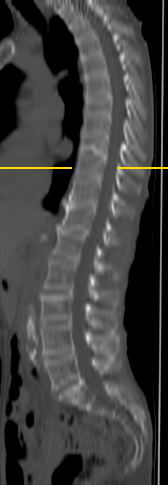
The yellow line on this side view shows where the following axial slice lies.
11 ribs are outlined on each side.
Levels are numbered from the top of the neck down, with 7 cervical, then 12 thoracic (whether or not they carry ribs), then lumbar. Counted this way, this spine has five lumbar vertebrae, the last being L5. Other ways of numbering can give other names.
The line runs through the body of T10.
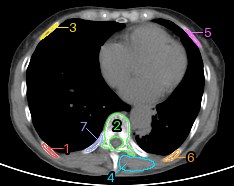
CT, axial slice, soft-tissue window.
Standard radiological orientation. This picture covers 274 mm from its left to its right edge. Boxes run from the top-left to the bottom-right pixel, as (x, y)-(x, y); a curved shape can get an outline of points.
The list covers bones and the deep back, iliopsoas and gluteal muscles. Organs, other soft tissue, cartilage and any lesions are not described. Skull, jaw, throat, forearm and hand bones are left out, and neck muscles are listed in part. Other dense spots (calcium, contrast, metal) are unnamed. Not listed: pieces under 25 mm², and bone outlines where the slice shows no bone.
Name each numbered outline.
1: right 9th rib
2: T10 vertebra
3: right 5th rib
4: left deep back muscles
5: left 5th rib
6: left 9th rib
7: right 10th rib
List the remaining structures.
Part of T9: (110, 153)-(117, 167)
Left 6th rib: (204, 67)-(209, 81)
Left 7th rib: (201, 94)-(206, 109)
Left 8th rib: (190, 120)-(198, 137)
Left 10th rib: (130, 139)-(145, 155)
Right 6th rib: (22, 58)-(29, 71)
Right 7th rib: (22, 82)-(25, 96)
Right 8th rib: (26, 108)-(30, 121)
Right deep back muscles: (76, 152)-(110, 167)